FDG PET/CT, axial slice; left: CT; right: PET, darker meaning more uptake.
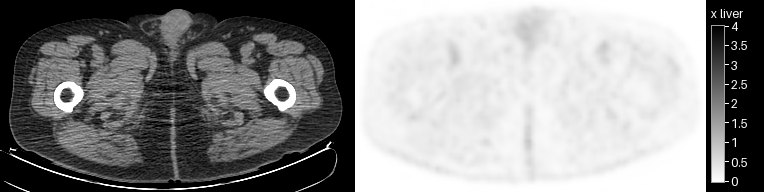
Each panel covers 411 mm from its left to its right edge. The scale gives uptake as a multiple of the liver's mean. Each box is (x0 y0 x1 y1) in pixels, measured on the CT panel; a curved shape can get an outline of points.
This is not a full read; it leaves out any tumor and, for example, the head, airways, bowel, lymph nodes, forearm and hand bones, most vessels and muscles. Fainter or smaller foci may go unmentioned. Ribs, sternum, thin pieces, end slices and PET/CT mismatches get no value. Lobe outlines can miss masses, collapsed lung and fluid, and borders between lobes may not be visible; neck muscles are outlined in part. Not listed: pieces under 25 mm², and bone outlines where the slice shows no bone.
Upper thighs.
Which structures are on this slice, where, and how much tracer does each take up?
Left gluteus maximus, (210 118 290 160), about 0.3 x liver. The right gluteus maximus is at (57 123 138 163), about 0.3 x liver. The left femur is at (263 79 295 110), about 0.2 x liver. Right femur, (54 81 84 112), about 0.3 x liver.